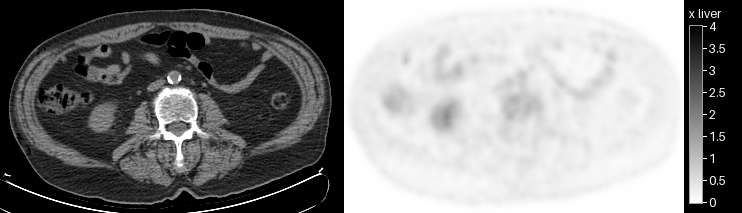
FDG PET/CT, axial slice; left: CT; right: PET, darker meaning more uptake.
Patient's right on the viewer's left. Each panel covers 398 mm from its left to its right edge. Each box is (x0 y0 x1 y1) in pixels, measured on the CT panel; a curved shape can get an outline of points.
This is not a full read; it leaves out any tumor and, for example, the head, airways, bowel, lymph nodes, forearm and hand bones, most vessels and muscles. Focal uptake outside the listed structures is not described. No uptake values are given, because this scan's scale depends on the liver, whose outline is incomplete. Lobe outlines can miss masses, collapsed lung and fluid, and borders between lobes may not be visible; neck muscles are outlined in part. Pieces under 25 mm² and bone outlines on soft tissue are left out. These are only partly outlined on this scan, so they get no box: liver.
Abdomen.
Right kidney: (89 103 114 132). Aorta at (168 71 180 82). Inferior vena cava at (147 79 164 91). Left deep back muscles: (185 139 238 182). The right deep back muscles are at (123 144 174 183). Left psoas at (200 96 222 129). Right psoas at (129 104 149 133). Vertebra at outline 179,89 190,92 196,105 195,124 207,135 201,136 193,131 190,137 181,141 181,165 177,164 177,147 172,139 165,139 163,134 158,138 150,137 157,132 160,125 155,112 156,101 166,90.